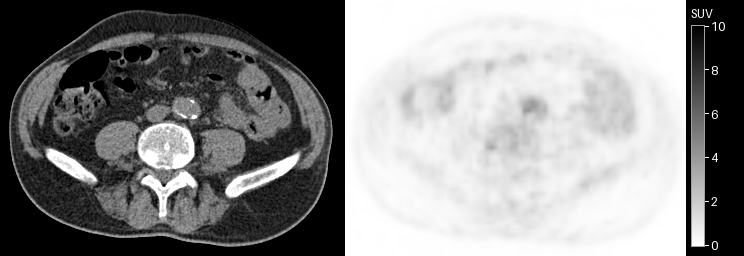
PET/CT with FDG, axial slice; CT on the left, PET in inverted gray scale on the right.
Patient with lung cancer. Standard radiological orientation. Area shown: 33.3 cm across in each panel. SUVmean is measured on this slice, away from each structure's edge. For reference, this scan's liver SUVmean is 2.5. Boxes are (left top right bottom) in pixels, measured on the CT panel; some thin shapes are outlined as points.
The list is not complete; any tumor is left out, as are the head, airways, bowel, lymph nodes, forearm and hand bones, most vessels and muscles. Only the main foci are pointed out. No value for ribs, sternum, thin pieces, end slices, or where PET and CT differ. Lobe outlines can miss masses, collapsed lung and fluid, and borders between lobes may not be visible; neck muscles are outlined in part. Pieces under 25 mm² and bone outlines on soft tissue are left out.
Level of the iliac crests.
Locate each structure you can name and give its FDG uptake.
| Structure | Location | Uptake |
|---|---|---|
| aorta | (172 97 200 116) | mean SUV 3.4, above the liver |
| IVC | (146 105 168 121) | mean SUV 1.4, below the liver |
| left paraspinal muscles | (172 191 223 230) | mean SUV 0.9 |
| right paraspinal muscles | (98 185 155 225) | mean SUV 0.8 |
| left psoas muscle | (204 129 243 167) | mean SUV 1.0 |
| right psoas muscle | (98 122 135 159) | mean SUV 0.9 |
| left iliac bone | outline 295,152 299,152 299,159 282,175 246,188 232,198 226,196 227,186 236,177 265,168 | mean SUV 1.3 |
| right iliac bone | (46 148 95 182) | mean SUV 0.8 |
| vertebrae (parts of two levels) | (138 123 194 168) and (136 171 143 178) and (180 172 195 187) and outline 146,176 151,176 161,186 176,177 185,182 183,187 176,188 166,197 166,213 163,216 160,216 160,199 156,192 149,185 141,184 | mean SUV 1.9 |